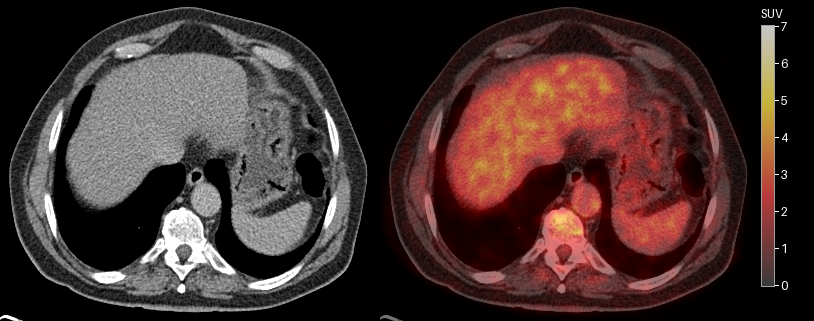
[18F]FDG PET/CT, axial slice; left: CT; right: fused PET/CT.
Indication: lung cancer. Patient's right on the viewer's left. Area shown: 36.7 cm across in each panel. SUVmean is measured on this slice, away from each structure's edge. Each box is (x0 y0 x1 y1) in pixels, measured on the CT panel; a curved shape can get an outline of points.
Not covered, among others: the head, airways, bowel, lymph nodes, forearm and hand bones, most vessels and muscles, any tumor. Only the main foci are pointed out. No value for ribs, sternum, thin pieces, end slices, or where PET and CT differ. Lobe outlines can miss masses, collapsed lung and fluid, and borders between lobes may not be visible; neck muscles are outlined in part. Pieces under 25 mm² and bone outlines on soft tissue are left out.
Level of the lung bases and upper abdomen.
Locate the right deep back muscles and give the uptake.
At (130 266 176 291); SUVmean about 1.2.
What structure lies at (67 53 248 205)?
Liver, SUVmean about 2.9.
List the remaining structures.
Left ribs: (326 110 337 155) and (324 198 334 228) and outline 206,244 228,264 234,273 221,271 211,263 204,252 and outline 297,267 299,269 279,285 271,288 252,288 249,286 257,281 277,278
Right ribs: (49 113 62 151) and (46 195 55 237) and (142 240 164 262) and (93 272 125 282)
Vertebrae (parts of three levels): (163 209 205 262) and (166 260 196 279) and (178 284 183 292); SUVmean about 3.1
Right lower lobe: outline 76,116 77,122 63,152 63,169 66,186 84,212 105,212 123,203 153,170 180,166 185,173 182,188 160,212 151,245 120,268 101,269 89,265 69,248 61,234 55,205 56,158 64,129; SUVmean about 0.6, well below the liver
Left lower lobe: outline 212,159 220,159 225,167 229,223 237,240 246,249 264,256 285,255 303,246 322,221 313,245 294,265 276,275 257,277 224,259 215,237 223,217 223,198 220,189 206,175 207,164; SUVmean about 0.8, well below the liver
Right middle lobe: (69 87 89 120)
Left deep back muscles: (187 269 236 294); SUVmean about 1.3
Aorta: (190 183 222 217); SUVmean about 2.4, below the liver
Stomach: (230 93 293 211); SUVmean about 1.7, below the liver
Spleen: (232 201 311 254); SUVmean about 2.5, similar to the liver
Inferior vena cava: (152 141 183 165); SUVmean about 2.3, below the liver